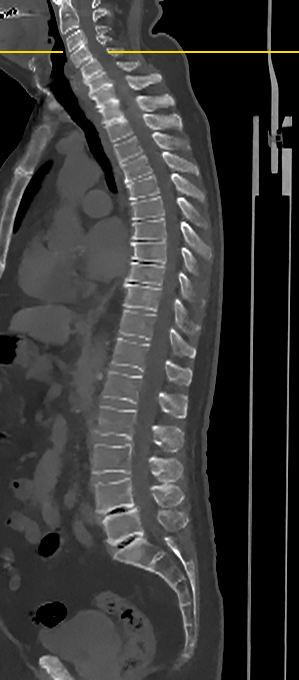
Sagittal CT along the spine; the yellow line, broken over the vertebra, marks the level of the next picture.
The slice is at C4.
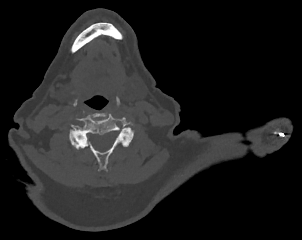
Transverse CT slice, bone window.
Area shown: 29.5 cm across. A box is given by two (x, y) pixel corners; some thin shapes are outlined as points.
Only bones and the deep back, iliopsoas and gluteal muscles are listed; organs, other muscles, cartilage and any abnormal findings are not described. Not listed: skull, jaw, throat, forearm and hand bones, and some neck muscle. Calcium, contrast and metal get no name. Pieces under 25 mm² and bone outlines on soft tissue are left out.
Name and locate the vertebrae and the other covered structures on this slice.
[{"structure": "C4 vertebra", "location": "(69, 117)-(117, 137) and (123, 120)-(129, 124)"}, {"structure": "part of C5", "location": "outline (124, 129) (131, 131) (132, 140) (126, 147) (118, 147) (109, 158) (109, 171) (103, 167) (95, 170) (97, 161) (92, 154) (86, 148) (77, 150) (69, 139) (72, 134) (80, 132) (95, 151) (105, 154) (114, 147)"}]